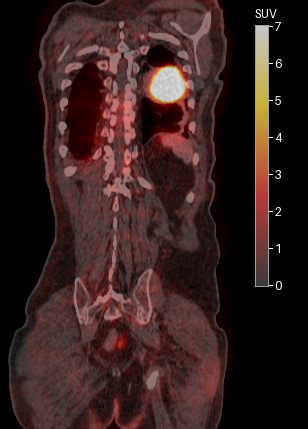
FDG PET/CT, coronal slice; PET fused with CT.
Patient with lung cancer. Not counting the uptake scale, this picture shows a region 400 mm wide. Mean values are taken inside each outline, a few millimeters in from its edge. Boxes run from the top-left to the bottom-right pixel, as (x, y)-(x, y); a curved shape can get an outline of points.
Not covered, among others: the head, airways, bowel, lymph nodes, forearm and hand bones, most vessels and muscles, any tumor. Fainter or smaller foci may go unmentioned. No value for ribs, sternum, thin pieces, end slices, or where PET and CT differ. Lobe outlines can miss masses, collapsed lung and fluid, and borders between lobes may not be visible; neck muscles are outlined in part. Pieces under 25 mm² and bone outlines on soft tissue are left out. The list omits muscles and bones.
The plane lies in the back part of the trunk.
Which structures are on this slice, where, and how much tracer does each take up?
Structures:
Left lower lobe: (141, 64)-(188, 141); SUVmean about 0.7
Right lower lobe: (65, 64)-(101, 156); SUVmean about 0.8
Left upper lobe: (146, 45)-(178, 66); SUVmean about 0.4
Spleen: (161, 133)-(193, 164); SUVmean about 1.4
Increased uptake in the chest, left of the midline, next to the left lower lobe and the left upper lobe covers (149, 66)-(186, 102) (peak over SUV 7, where the scale ends).